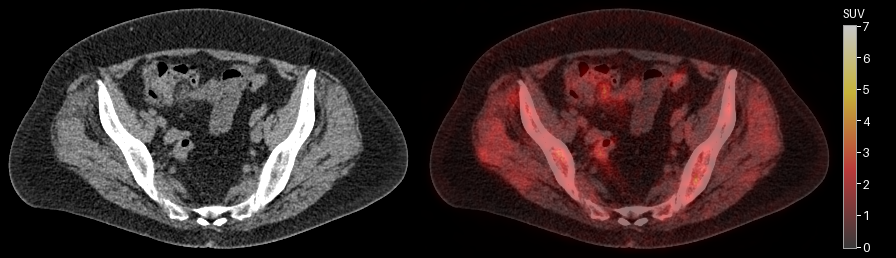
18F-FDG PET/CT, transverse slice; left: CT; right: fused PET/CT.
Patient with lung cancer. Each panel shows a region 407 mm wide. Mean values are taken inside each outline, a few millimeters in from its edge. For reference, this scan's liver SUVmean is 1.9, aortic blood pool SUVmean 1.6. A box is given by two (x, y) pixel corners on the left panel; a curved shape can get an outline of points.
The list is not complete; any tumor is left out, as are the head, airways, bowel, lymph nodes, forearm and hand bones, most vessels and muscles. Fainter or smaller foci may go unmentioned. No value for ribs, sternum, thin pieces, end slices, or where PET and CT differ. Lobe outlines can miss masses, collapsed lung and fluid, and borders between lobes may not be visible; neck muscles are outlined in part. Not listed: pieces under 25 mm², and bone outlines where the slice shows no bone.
The slice passes through the pelvis.
The right iliac artery is at (149, 108)-(156, 115). Left iliac vein: (251, 127)-(262, 141). The right iliac vein is at (156, 116)-(165, 127). Left gluteus maximus outline (337, 167) (344, 168) (344, 175) (312, 203) (285, 218) (264, 223) (254, 221) (260, 214) (285, 202) (323, 170): SUVmean 1.2. Right gluteus maximus, outline (80, 170) (95, 171) (118, 183) (140, 199) (161, 208) (173, 220) (172, 223) (162, 223) (105, 198) (77, 173), SUVmean 1.1. Left gluteus medius, outline (333, 88) (339, 88) (349, 102) (358, 136) (356, 149) (329, 166) (317, 166) (294, 184) (294, 173) (303, 157) (328, 129), SUVmean 1.5. Right gluteus medius (56, 94)-(130, 181): SUVmean 1.6. The left gluteus minimus is at (305, 80)-(332, 147), SUVmean 1.0. The right gluteus minimus is at outline (86, 90) (95, 93) (99, 122) (118, 147) (119, 156) (114, 155) (89, 129) (82, 109) (82, 96), SUVmean 1.4. The left iliopsoas is at (259, 77)-(305, 146), SUVmean 1.0. The right iliopsoas is at (106, 80)-(153, 139), SUVmean 1.0. The left ilium is at outline (310, 70) (315, 71) (312, 129) (296, 151) (284, 187) (264, 206) (256, 209) (254, 196) (263, 168) (274, 148) (296, 124) (305, 96) (306, 74), SUVmean 2.0. Right ilium outline (99, 80) (122, 127) (144, 145) (152, 159) (156, 199) (137, 182) (125, 154) (103, 127): SUVmean 2.0. The sacrum is at (194, 196)-(255, 226) and (165, 200)-(187, 219), SUVmean 1.3.